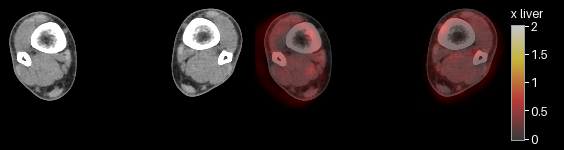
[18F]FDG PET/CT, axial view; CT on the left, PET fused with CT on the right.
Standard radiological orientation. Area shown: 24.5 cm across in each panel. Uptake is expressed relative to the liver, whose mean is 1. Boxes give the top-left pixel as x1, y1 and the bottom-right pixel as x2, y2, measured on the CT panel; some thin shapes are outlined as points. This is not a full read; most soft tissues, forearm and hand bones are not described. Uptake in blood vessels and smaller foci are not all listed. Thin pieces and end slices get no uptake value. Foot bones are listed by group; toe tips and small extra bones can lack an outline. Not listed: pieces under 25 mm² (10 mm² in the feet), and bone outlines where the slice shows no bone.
Lower legs.
Left fibula at x1=218 y1=51 x2=232 y2=64. Right fibula: x1=17 y1=52 x2=31 y2=66. The left tibia is at x1=183 y1=18 x2=219 y2=49, mean uptake 0.1 times the liver's. Right tibia, x1=31 y1=22 x2=66 y2=53, mean uptake 0.2 times the liver's.